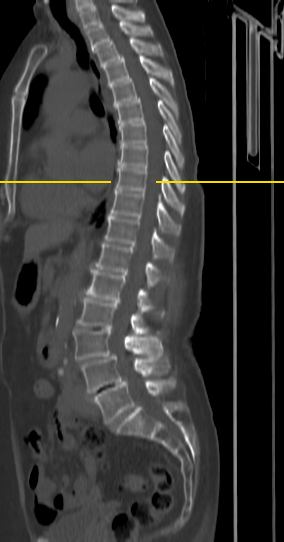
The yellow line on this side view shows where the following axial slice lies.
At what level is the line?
The line runs through the body of T9.
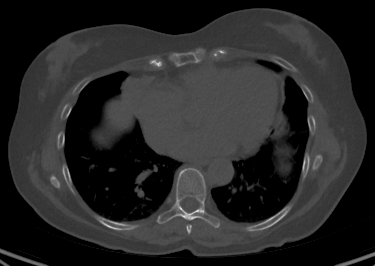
Transverse CT slice, bone window.
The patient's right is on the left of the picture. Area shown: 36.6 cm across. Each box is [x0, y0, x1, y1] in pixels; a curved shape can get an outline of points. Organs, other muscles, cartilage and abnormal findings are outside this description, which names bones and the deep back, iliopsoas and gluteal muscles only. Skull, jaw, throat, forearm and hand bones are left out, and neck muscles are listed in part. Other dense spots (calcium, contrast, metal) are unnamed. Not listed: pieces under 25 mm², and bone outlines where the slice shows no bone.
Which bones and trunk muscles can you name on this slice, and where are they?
Anatomy:
Part of T8: [186, 224, 191, 232]
T9 vertebra: outline 189,168 198,171 203,178 203,207 218,220 216,227 199,217 187,219 177,215 165,222 157,220 174,205 178,176
Left 5th rib: [276, 58, 296, 71]
Left 6th rib: [302, 87, 312, 102]
Left 7th rib: [308, 117, 315, 135]
Left 8th rib: [302, 155, 309, 179]
Left 9th rib: [244, 208, 288, 231]
Right 5th rib: [72, 79, 87, 94]
Right 6th rib: [61, 105, 69, 120]
Right 7th rib: [58, 133, 63, 149]
Right 8th rib: [63, 166, 74, 194]
Right 9th rib: [98, 218, 139, 230]
Sternum: [171, 52, 200, 65]
Left scapula: [312, 156, 321, 169]
Right scapula: [51, 176, 59, 187]
Left deep back muscles: [193, 222, 232, 241]
Right deep back muscles: [144, 219, 184, 237]